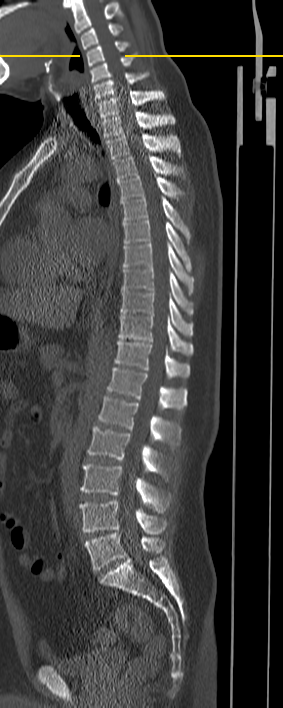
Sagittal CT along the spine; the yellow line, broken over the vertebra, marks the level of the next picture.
The slice is at C4.
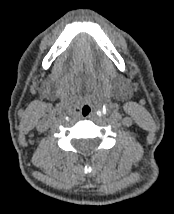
Transverse CT slice, soft-tissue window.
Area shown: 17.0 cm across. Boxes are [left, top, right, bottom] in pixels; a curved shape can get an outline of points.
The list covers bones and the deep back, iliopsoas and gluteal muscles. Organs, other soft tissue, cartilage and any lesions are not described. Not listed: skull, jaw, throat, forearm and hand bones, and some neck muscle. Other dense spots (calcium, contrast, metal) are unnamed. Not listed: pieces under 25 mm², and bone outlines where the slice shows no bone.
| Structure | Location |
|---|---|
| C4 vertebra | [54, 121, 101, 149] and [101, 140, 113, 148] and [105, 126, 115, 136] |
| part of C5 | [85, 166, 90, 173] |